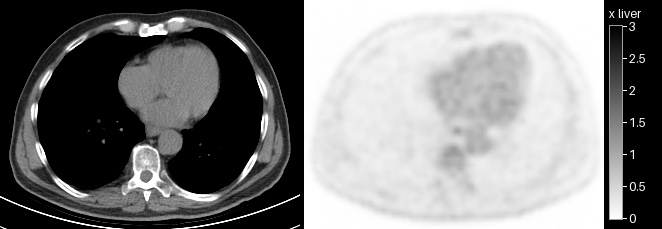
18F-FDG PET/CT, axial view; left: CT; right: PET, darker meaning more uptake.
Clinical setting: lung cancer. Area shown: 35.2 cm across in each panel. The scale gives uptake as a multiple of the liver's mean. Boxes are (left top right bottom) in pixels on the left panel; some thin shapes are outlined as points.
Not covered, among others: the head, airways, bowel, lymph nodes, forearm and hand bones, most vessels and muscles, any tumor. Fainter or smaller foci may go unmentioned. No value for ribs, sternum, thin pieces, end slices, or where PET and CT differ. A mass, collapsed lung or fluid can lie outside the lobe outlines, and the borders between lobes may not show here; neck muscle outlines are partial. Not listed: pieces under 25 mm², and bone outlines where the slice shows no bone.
Thoracic level.
Outlined structures:
Left lower lobe: (168 102 261 192); mean uptake 0.3 times the liver's
Right lower lobe: (38 80 144 188); mean uptake 0.3 times the liver's
Right middle lobe: (51 34 164 94); mean uptake 0.2 times the liver's
Left upper lobe: outline 199,28 215,31 244,53 256,80 261,102 234,101 220,106 223,104 222,72 227,68 227,59 224,58 227,53 215,43 207,43 190,36 191,31; mean uptake 0.2 times the liver's
Myocardium: outline 192,46 203,46 211,50 217,58 221,73 218,97 211,109 199,118 190,118 188,115 208,100 214,85 214,70 205,54 194,53 183,74 162,89 165,79
Left atrium: (142 97 186 125); mean uptake 0.8 times the liver's
Right atrium: (118 63 159 109); mean uptake 0.8 times the liver's
Left ventricle: (164 53 213 114); mean uptake 0.8 times the liver's
Right ventricle: (141 45 191 85); mean uptake 0.8 times the liver's
Aorta: (158 130 181 155); mean uptake 0.9 times the liver's
Left deep back muscles: (151 192 186 209); mean uptake 0.3 times the liver's
Right deep back muscles: (102 190 143 208); mean uptake 0.4 times the liver's
Sternum: (141 24 165 36)
Vertebrae (parts of two levels): (121 145 170 196) and (144 191 149 199); mean uptake 0.9 times the liver's
Right ribs: (66 38 82 51) and (40 72 51 89) and (32 104 37 122) and (37 144 46 165) and (55 179 87 197)
Left ribs: (229 36 247 52) and (257 77 266 98) and (260 115 267 139) and (238 155 256 182) and outline 162,171 180,189 193,194 214,195 216,197 210,200 197,200 179,195 168,185 161,175